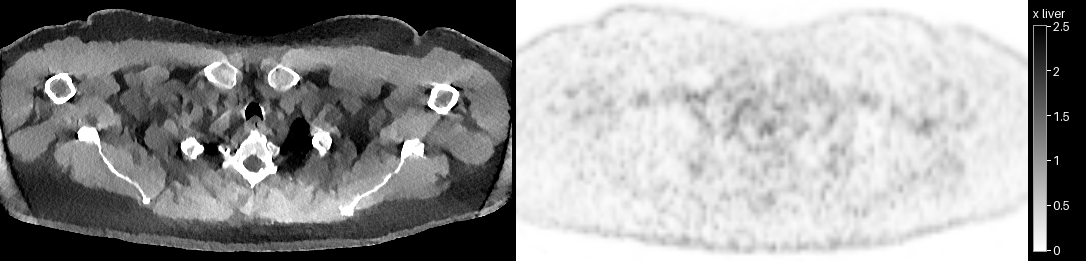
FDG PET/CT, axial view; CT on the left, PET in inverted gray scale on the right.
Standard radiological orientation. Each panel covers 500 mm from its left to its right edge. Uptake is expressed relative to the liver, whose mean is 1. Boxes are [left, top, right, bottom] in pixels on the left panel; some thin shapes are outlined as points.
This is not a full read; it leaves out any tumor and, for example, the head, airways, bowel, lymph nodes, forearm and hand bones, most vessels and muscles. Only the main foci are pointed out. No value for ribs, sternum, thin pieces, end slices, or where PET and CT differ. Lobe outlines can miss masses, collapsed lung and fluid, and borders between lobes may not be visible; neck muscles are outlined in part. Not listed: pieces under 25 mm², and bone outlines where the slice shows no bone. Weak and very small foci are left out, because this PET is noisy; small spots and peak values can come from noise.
Level of the thoracic inlet.
Anatomy and uptake:
- Upper lobe of the left lung: [287, 116, 314, 162]
- Upper lobe of the right lung: [202, 143, 206, 150] and [207, 146, 214, 153]
- Left lobe of the thyroid: [264, 102, 269, 110]
- Left paraspinal muscles: [260, 178, 290, 213]; about 0.3 x liver
- Right paraspinal muscles: [214, 172, 248, 206]; about 0.3 x liver
- Left clavicle: [269, 63, 298, 90]; about 0.5 x liver
- Right clavicle: [206, 60, 235, 88]; about 0.5 x liver
- Left humerus: [430, 83, 460, 113]; about 0.4 x liver
- Right humerus: [44, 73, 74, 102]; about 0.4 x liver
- Left scapula: outline 411,139 420,140 423,156 405,159 397,173 374,193 360,200 354,213 342,213 342,208 349,206 359,195 372,191 398,168 405,142; about 0.3 x liver
- Right scapula: outline 83,126 97,131 103,156 115,171 139,186 148,198 146,204 134,185 110,170 94,144 80,141 78,131; about 0.3 x liver
- Vertebra: [226, 134, 275, 188]; about 0.5 x liver
- Right rib: [180, 135, 203, 157]
- Left rib: [314, 130, 331, 151]